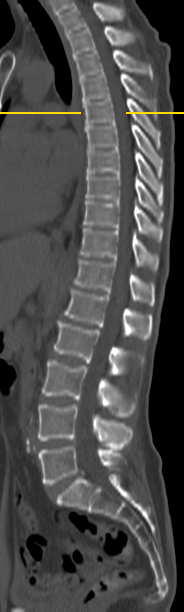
Sagittal CT along the spine; the yellow line, broken over the vertebra, marks the level of the next picture.
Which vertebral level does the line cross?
Level: T6.
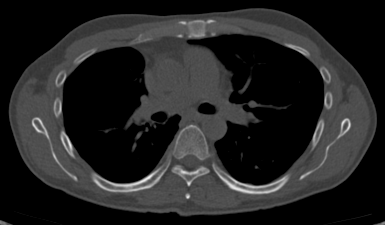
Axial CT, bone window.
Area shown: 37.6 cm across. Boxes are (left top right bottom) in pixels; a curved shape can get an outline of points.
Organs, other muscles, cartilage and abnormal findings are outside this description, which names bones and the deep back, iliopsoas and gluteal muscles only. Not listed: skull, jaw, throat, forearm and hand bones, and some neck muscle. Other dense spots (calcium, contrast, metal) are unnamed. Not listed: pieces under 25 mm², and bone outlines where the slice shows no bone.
[{"structure": "T6 vertebra", "location": "(173 125 208 160) and (172 167 209 184)"}, {"structure": "left 3rd rib", "location": "(286 44 309 57)"}, {"structure": "left 4th rib", "location": "(319 67 329 83)"}, {"structure": "left 5th rib", "location": "(324 93 331 109)"}, {"structure": "left 6th rib", "location": "(310 121 323 150)"}, {"structure": "left 7th rib", "location": "outline 211,157 221,170 241,184 266,185 284,176 288,178 282,186 271,192 242,192 230,188 218,176"}, {"structure": "right 2nd rib", "location": "(132 36 141 43)"}, {"structure": "right 3rd rib", "location": "(75 50 94 63)"}, {"structure": "right 4th rib", "location": "(56 71 64 86)"}, {"structure": "right 5th rib", "location": "(53 99 60 117)"}, {"structure": "right 6th rib", "location": "(61 131 74 158)"}, {"structure": "right 7th rib", "location": "outline 169,155 169,165 160,178 143,189 109,190 93,180 93,175 97,175 113,184 132,184 159,168"}, {"structure": "sternum", "location": "(179 20 212 37)"}, {"structure": "left scapula", "location": "outline 345,118 350,121 349,129 329,147 323,163 300,178 322,161 326,147 338,135 341,122"}, {"structure": "right scapula", "location": "outline 35,117 42,121 57,159 76,179 65,172 54,159 47,138 36,131 32,125 32,119"}, {"structure": "left deep back muscles", "location": "(193 178 229 201)"}, {"structure": "right deep back muscles", "location": "(153 176 183 198)"}]